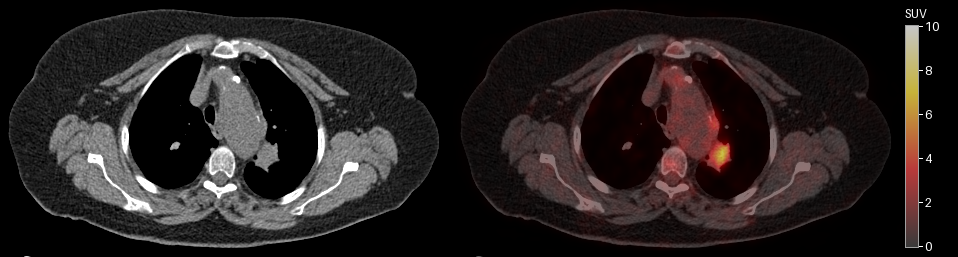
FDG PET/CT, transverse slice; CT on the left, PET fused with CT on the right.
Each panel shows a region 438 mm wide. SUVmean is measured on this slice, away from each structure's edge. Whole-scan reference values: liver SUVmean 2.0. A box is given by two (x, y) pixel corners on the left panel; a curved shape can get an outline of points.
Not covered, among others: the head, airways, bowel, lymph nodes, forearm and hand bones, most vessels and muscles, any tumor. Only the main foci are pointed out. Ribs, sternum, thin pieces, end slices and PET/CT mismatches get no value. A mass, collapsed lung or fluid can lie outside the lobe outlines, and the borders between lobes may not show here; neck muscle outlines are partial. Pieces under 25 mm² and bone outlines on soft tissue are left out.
Thoracic level.
On this slice:
- Left lower lobe: (244, 167)-(294, 197); SUVmean about 0.4, well below the liver
- Left upper lobe: (241, 61)-(316, 184); SUVmean about 0.3, well below the liver
- Right upper lobe: (130, 56)-(217, 187); SUVmean about 0.3, well below the liver
- Aorta: (220, 76)-(263, 158); SUVmean about 1.4, below the liver
- Left deep back muscles: (223, 193)-(249, 212); SUVmean about 0.7
- Right deep back muscles: (186, 190)-(214, 209); SUVmean about 0.6
- Left scapula: outline (347, 162) (357, 163) (357, 169) (345, 172) (335, 187) (308, 202) (300, 213) (294, 211) (309, 199) (333, 186) (338, 181)
- Right scapula: outline (90, 153) (101, 156) (105, 172) (114, 184) (131, 197) (146, 202) (150, 210) (126, 208) (125, 196) (108, 181) (98, 164) (88, 160)
- Sternum: (213, 41)-(238, 57)
- Vertebra: (209, 148)-(234, 177) and (204, 181)-(236, 197); SUVmean about 2.1
- Right ribs: (141, 51)-(185, 97) and (123, 127)-(128, 154) and (136, 176)-(157, 192)
- Left ribs: (263, 51)-(286, 74) and (318, 128)-(323, 163) and (281, 188)-(303, 203)
A focus of increased uptake lies in the chest, left of the midline, next to the left upper lobe and the aorta, at (257, 142)-(277, 168); peak SUV 7.4 in this picture.